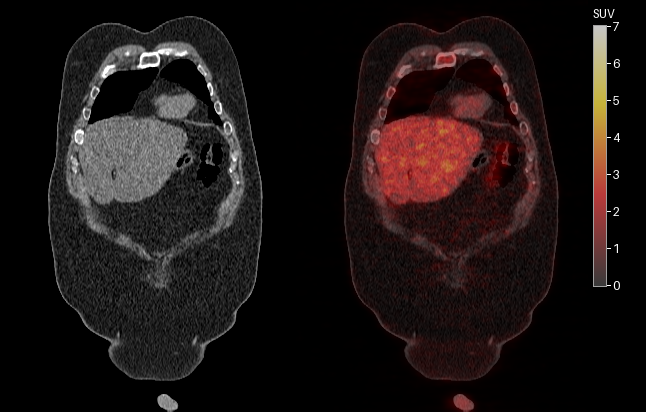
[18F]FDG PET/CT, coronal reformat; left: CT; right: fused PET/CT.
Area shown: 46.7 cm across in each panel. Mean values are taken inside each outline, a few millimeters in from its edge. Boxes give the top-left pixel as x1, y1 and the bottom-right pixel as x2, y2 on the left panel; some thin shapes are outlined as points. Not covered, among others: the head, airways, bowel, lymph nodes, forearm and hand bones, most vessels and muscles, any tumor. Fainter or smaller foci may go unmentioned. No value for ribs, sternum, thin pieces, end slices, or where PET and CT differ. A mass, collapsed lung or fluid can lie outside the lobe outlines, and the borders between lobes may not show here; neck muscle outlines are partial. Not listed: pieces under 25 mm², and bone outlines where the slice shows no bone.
The plane lies in the front part of the trunk.
[{"structure": "liver", "location": "x1=79 y1=118 x2=187 y2=203", "uptake": "mean SUV 2.3"}, {"structure": "middle lobe of the right lung", "location": "x1=89 y1=77 x2=153 y2=123", "uptake": "mean SUV 0.3, well below the liver"}, {"structure": "upper lobe of the left lung", "location": "outline 176,60 191,62 203,77 208,98 220,123 215,123 209,117 209,105 192,93 187,85 181,81 169,80 161,74 165,67", "uptake": "mean SUV 0.4, well below the liver"}, {"structure": "upper lobe of the right lung", "location": "x1=101 y1=67 x2=156 y2=91", "uptake": "mean SUV 0.5, well below the liver"}, {"structure": "stomach with its contents", "location": "x1=173 y1=148 x2=193 y2=169"}, {"structure": "heart muscle", "location": "x1=180 y1=94 x2=194 y2=109"}, {"structure": "right ventricle", "location": "x1=155 y1=94 x2=186 y2=117", "uptake": "mean SUV 1.2, below the liver"}, {"structure": "sternum", "location": "x1=140 y1=52 x2=159 y2=68"}, {"structure": "right ribs", "location": "x1=91 y1=88 x2=98 y2=96 and x1=84 y1=109 x2=89 y2=117"}, {"structure": "left ribs", "location": "x1=198 y1=66 x2=204 y2=76 and x1=207 y1=84 x2=211 y2=95 and x1=214 y1=101 x2=220 y2=113 and x1=224 y1=122 x2=230 y2=132"}]